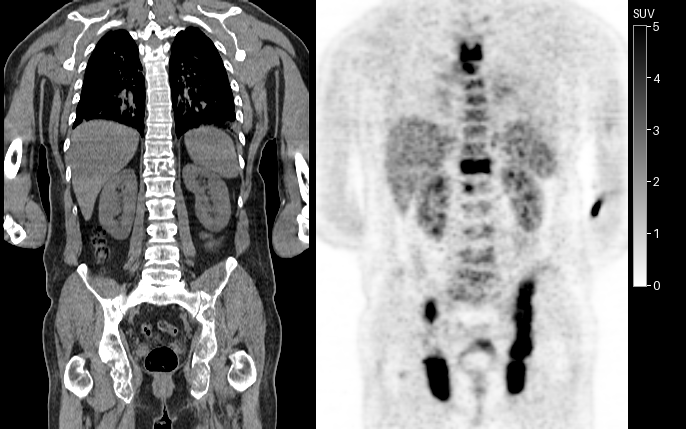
FDG PET/CT, coronal view; left: CT; right: PET, darker meaning more uptake.
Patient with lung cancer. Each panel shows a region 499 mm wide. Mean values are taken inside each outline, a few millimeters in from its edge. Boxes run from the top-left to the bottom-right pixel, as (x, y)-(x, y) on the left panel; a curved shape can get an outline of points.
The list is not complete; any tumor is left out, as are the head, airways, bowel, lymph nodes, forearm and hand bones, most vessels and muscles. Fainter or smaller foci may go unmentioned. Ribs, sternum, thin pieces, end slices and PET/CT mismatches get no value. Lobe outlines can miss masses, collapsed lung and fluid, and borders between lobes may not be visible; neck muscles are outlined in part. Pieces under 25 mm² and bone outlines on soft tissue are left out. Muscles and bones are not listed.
The plane lies in the back part of the trunk.
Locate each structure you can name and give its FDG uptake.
| Structure | Location | Uptake |
|---|---|---|
| left kidney | (183, 163)-(229, 229) | SUVmean 2.2 |
| right kidney | (98, 169)-(135, 239) | SUVmean 2.5 |
| liver | (69, 122)-(138, 218) | SUVmean 2.1 |
| left lower lobe | (169, 47)-(234, 138) | SUVmean 1.2 |
| right lower lobe | (73, 58)-(144, 136) | SUVmean 1.0 |
| left upper lobe | (172, 28)-(222, 66) | SUVmean 0.8 |
| right upper lobe | (86, 30)-(137, 72) | SUVmean 0.8 |
| spleen | (185, 127)-(237, 177) | SUVmean 2.3 |
Increased uptake in or close to the left kidney lies at (193, 172)-(196, 175); peak SUV 4.5 in this picture. On PET there is increased uptake at (118, 229)-(120, 231) and (119, 180)-(125, 186), in or next to the right kidney (brightest of these: peak SUV 4.5 in this picture).
A focus of increased uptake lies at the level of the abdomen, 19 cm left of the midline, at (275, 200)-(284, 216); peak above SUV 5, the top of the scale. A focus of increased uptake lies in the spine, at (144, 159)-(173, 173); peak above SUV 5, the top of the scale. Increased uptake in the right hip bone covers (107, 356)-(132, 400) (peak above SUV 5, the top of the scale). An area of increased uptake lies in the left hip bone, covering (190, 281)-(217, 392); peak above SUV 5, the top of the scale. There is a focus of increased uptake at the edge of the spine (peak above SUV 5, the top of the scale), at (142, 41)-(166, 74). There is a focus of increased uptake in the right hip bone (peak above SUV 5, the top of the scale), at (109, 302)-(119, 321). At the edge of a vertebra, degenerative change or muscle can take up FDG; infection, inflammation or a tumor can look the same.
Further areas of uptake in the abdomen or pelvis: (163, 343)-(171, 346); peak SUV 4.3 in this picture.